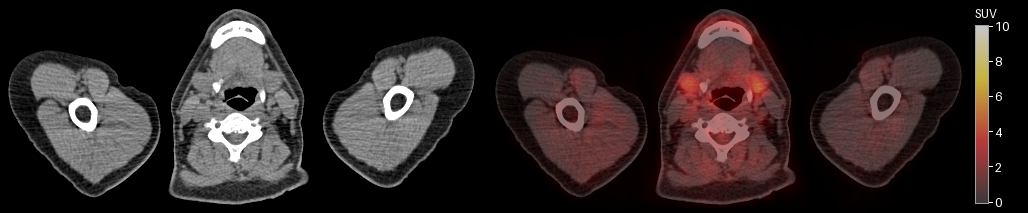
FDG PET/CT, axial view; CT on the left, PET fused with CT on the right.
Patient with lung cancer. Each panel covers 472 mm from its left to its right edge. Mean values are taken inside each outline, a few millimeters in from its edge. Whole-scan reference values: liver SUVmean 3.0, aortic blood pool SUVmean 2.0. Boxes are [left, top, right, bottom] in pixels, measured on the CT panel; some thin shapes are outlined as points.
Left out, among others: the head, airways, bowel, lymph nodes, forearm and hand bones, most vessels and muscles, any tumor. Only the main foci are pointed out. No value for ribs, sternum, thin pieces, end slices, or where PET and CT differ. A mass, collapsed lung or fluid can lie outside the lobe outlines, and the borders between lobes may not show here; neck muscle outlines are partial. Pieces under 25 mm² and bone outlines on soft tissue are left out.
Level of the middle cervical spine.
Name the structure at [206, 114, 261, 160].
Cervical vertebra, mean SUV 1.6.
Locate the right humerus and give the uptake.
At [69, 98, 97, 132]; mean SUV 1.0.
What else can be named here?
Left humerus: [383, 86, 412, 120]; mean SUV 0.7
A focus of increased uptake lies at the level of the middle of the neck, left of the midline, in front of the spine, at [265, 79, 275, 92]; SUV up to 4.8 here. There is a focus of increased uptake at the level of the middle of the neck, right of the midline, in front of the spine (SUV up to 4.3 here), at [197, 80, 204, 87].